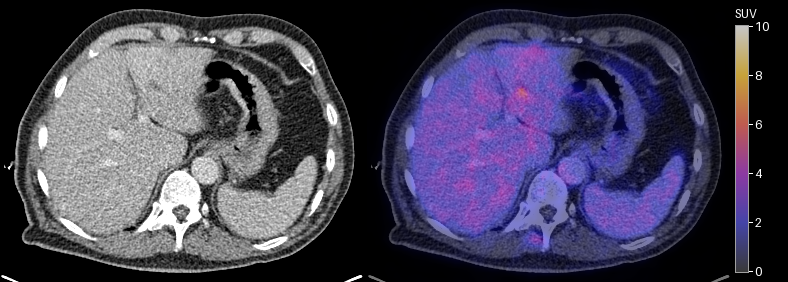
18F-FDG PET/CT, axial view; left: CT; right: fused PET/CT.
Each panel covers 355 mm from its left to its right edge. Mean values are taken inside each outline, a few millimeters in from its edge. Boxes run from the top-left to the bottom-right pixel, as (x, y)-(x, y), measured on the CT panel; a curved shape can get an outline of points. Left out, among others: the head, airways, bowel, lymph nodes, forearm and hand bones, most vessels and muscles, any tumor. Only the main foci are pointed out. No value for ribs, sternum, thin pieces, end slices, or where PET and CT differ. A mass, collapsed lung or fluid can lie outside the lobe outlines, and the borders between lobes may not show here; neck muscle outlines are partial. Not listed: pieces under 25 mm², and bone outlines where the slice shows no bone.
Abdominal level.
Liver (43, 44)-(213, 233): SUVmean 2.8. Spleen (217, 155)-(316, 237): SUVmean 2.5. Stomach, (200, 58)-(278, 177), SUVmean 1.3. Aorta (191, 155)-(218, 183): SUVmean 2.3. Inferior vena cava at (157, 152)-(171, 168). Portal and splenic vein: (137, 111)-(148, 123). Left deep back muscles, (185, 228)-(242, 257), SUVmean 0.8. The right deep back muscles are at (116, 229)-(173, 253), SUVmean 1.4. Vertebrae (parts of two levels) at (149, 172)-(199, 230) and (168, 218)-(196, 250). Right ribs: (55, 77)-(65, 94) and (39, 126)-(45, 147) and (39, 169)-(47, 193) and (136, 202)-(161, 231) and (60, 218)-(94, 239). Left ribs at (302, 60)-(313, 73) and (326, 103)-(336, 123) and (328, 149)-(333, 168) and (311, 191)-(322, 213) and (256, 237)-(287, 248).